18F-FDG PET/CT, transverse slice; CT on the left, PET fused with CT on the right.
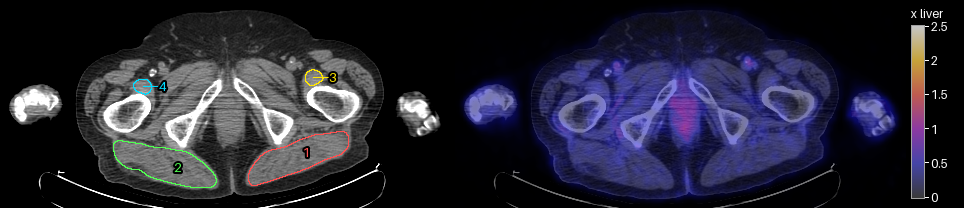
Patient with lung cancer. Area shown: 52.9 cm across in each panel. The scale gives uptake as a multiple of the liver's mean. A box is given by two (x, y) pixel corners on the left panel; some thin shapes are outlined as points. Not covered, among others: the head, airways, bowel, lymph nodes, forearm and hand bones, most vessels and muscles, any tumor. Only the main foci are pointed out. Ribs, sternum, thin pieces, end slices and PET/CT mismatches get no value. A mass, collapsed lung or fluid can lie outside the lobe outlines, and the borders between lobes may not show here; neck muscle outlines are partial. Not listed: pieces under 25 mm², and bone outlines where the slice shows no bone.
The slice passes through the pelvis.
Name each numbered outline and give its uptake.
1: left gluteus maximus, mean uptake 0.3 times the liver's
2: right gluteus maximus, mean uptake 0.3 times the liver's
3: left iliopsoas, mean uptake 0.3 times the liver's
4: right iliopsoas, mean uptake 0.5 times the liver's
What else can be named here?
Left ischium and pubic bone: outline (234, 76) (252, 89) (263, 107) (291, 118) (292, 124) (280, 143) (274, 142) (261, 111) (235, 88); mean uptake 0.3 times the liver's
Right inferior pubic (ischiopubic) ramus and ischium: outline (218, 79) (221, 81) (220, 90) (197, 116) (185, 146) (180, 147) (169, 136) (166, 123) (195, 110) (204, 92); mean uptake 0.4 times the liver's
Left femur: (306, 86)-(360, 122); mean uptake 0.2 times the liver's
Right femur: (103, 93)-(150, 132); mean uptake 0.3 times the liver's